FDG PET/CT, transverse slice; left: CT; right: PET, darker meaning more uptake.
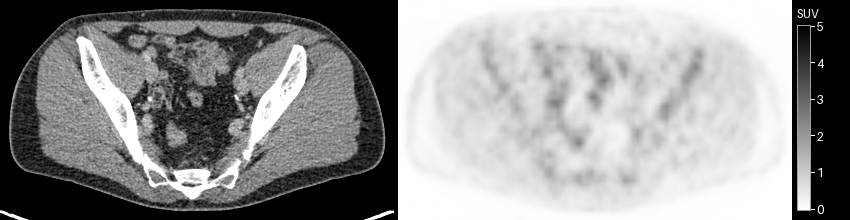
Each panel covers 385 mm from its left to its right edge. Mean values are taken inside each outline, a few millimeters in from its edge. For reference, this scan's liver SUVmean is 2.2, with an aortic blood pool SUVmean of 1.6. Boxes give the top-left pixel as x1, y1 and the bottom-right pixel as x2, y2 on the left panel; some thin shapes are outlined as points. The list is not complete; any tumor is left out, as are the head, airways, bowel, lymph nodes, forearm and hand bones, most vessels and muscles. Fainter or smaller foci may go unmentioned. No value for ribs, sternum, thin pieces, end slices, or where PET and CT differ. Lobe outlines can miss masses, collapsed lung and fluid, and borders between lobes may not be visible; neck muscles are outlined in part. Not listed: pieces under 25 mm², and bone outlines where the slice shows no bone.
Pelvis.
On this slice:
- Left external iliac artery: x1=236 y1=65 x2=244 y2=77
- Right external iliac artery: x1=142 y1=50 x2=152 y2=60
- Left external iliac vein: x1=236 y1=78 x2=249 y2=95
- Right external iliac vein: x1=145 y1=61 x2=158 y2=83
- Left gluteus maximus: outline 348,124 355,139 355,148 349,154 280,172 252,191 237,192 237,179 277,147 317,130; SUVmean 0.6
- Right gluteus maximus: outline 42,121 84,133 110,147 142,173 149,192 139,194 107,175 89,171 51,154 40,134; SUVmean 0.6
- Left gluteus medius: x1=273 y1=52 x2=353 y2=140; SUVmean 0.7
- Right gluteus medius: outline 54,47 59,50 62,71 73,91 115,133 115,141 106,140 85,128 63,126 40,111 37,98 40,65 45,53; SUVmean 0.7
- Left gluteus minimus: outline 317,50 327,52 321,80 306,101 288,114 288,107 307,80 311,55; SUVmean 0.9
- Right gluteus minimus: outline 66,39 75,44 82,77 104,107 105,117 86,103 69,78 63,63 63,42; SUVmean 0.8
- Left iliopsoas: x1=245 y1=30 x2=307 y2=91; SUVmean 0.8
- Right iliopsoas: x1=85 y1=29 x2=141 y2=94; SUVmean 0.8
- Left ilium: outline 294,45 301,45 306,55 306,75 301,88 272,126 250,146 251,127 260,98 279,77 and x1=243 y1=149 x2=252 y2=158; SUVmean 1.5
- Right ilium: outline 77,38 92,42 105,74 129,101 142,152 141,160 134,160 105,105 86,81; SUVmean 1.3
- Sacrum: outline 145,155 164,169 165,177 170,181 176,178 174,172 191,169 207,170 209,178 216,179 237,161 238,172 230,188 211,186 191,198 169,183 151,185 143,168; SUVmean 1.2